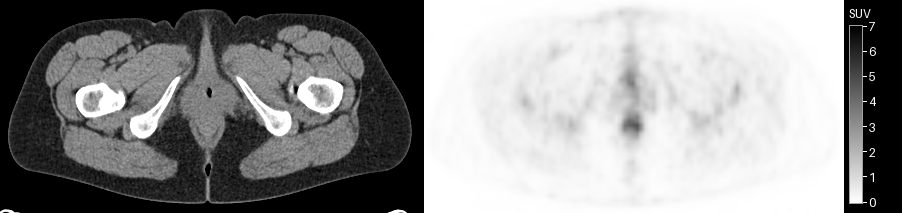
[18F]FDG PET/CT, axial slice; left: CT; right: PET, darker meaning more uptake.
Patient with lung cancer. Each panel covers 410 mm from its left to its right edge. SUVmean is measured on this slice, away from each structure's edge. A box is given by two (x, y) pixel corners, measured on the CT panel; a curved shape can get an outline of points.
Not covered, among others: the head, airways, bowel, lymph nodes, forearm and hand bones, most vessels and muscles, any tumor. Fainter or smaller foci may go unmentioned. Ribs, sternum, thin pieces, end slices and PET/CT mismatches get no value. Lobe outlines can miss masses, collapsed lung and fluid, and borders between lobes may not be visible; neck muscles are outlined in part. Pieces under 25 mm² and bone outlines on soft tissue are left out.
The slice passes through the pelvis.
On this slice:
Left gluteus maximus: (244, 116)-(356, 178); mean SUV 0.4
Right gluteus maximus: (64, 127)-(172, 177); mean SUV 0.4
Left iliopsoas muscle: (292, 59)-(311, 76); mean SUV 0.6
Right iliopsoas muscle: (104, 68)-(115, 83)
Left ischiopubic ramus and ischium: outline (237, 77) (264, 105) (289, 114) (289, 127) (285, 133) (275, 135) (267, 129); mean SUV 1.2
Right ischiopubic ramus and ischium: outline (175, 77) (179, 77) (179, 81) (154, 130) (146, 136) (135, 135) (130, 129) (132, 117) (156, 107); mean SUV 1.3
Left femur: (295, 77)-(343, 113); mean SUV 0.8
Right femur: (75, 83)-(124, 117); mean SUV 0.8
There is also increased uptake at (203, 121)-(214, 129) (SUV up to 4.8 here), outside the named organs.